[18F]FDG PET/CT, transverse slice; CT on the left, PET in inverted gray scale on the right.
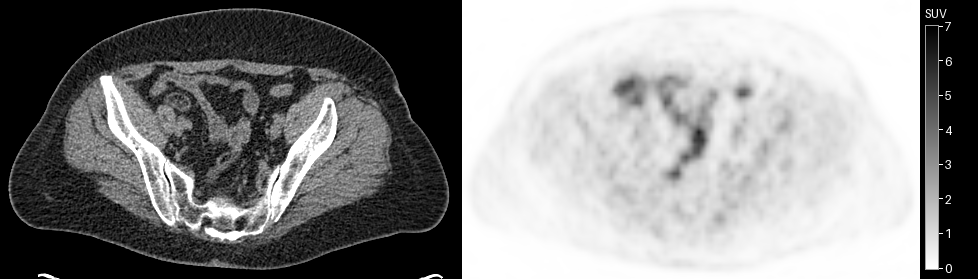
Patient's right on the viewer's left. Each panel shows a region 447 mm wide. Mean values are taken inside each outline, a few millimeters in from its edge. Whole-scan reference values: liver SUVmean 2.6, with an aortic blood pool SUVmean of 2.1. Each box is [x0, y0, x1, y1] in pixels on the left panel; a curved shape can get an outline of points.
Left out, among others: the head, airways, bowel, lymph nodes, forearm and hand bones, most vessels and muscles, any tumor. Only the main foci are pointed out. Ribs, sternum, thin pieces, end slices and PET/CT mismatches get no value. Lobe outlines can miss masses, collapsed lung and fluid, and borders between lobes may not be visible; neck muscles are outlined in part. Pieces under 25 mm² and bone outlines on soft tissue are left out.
The slice passes through the pelvis.
The left iliac artery is at [274, 113, 284, 122]. The right iliac artery is at [177, 116, 190, 128]. The left iliac vein is at [269, 122, 281, 138]. Right iliac vein at [174, 122, 182, 136]. The left gluteus maximus is at outline 354,179 373,180 375,187 367,195 316,213 281,235 269,235 269,231 309,194, SUVmean 0.7. The right gluteus maximus is at [94, 179, 156, 222], SUVmean 0.6. Left gluteus medius, [308, 108, 387, 185], SUVmean 0.9. Right gluteus medius [63, 103, 142, 188]: SUVmean 0.9. The left gluteus minimus is at outline 346,103 359,108 352,139 332,158 317,162 339,133 340,111, SUVmean 0.9. Right gluteus minimus, outline 92,89 99,89 105,119 130,152 126,153 97,132 88,104, SUVmean 0.8. Left iliopsoas, [283, 82, 341, 138], SUVmean 1.0. The right iliopsoas is at [120, 85, 175, 144], SUVmean 1.0. Left ilium, outline 326,97 335,106 335,135 305,171 278,218 276,215 271,218 271,194 279,179 280,166 286,161 294,142 319,116, SUVmean 1.6. Right ilium, outline 102,76 111,77 131,124 164,157 162,172 172,196 175,219 172,224 163,221 152,204 136,154 109,124 108,105 100,82, SUVmean 1.3. The sacrum is at outline 166,163 172,163 192,180 190,198 196,205 222,200 242,210 259,204 265,196 269,177 278,171 268,197 270,215 261,232 222,239 205,232 213,222 207,215 201,217 199,229 191,229 184,221 176,219 177,208 166,175, SUVmean 1.2.
Further areas of uptake in the abdomen or pelvis: [231, 127, 243, 154], [157, 80, 172, 92], [277, 90, 283, 95] and [210, 171, 216, 175]; highest among them: peak SUV 6.1 in this picture.